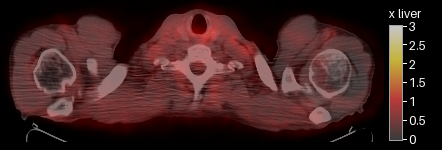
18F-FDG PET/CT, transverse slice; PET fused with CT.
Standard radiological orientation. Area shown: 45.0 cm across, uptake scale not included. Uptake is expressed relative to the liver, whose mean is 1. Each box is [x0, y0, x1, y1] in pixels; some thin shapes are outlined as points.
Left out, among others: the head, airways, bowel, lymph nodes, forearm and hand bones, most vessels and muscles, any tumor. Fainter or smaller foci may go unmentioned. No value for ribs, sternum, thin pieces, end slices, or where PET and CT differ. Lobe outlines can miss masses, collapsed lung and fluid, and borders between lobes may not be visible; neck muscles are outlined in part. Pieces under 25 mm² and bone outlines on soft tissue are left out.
Lower neck and top of the chest.
The left lobe of the thyroid is at [211, 29, 219, 39]. The right lobe of the thyroid is at [178, 25, 188, 40]. Left paraspinal muscles [203, 80, 226, 106]: about 0.6 x liver. The right paraspinal muscles are at [166, 76, 189, 102], about 0.5 x liver. The left clavicle is at [255, 54, 275, 88]. Right clavicle [92, 65, 125, 96]: about 0.3 x liver. The left humerus is at [309, 49, 350, 97], about 0.2 x liver. The right humerus is at [34, 48, 75, 94], about 0.2 x liver. Left scapula, [281, 69, 314, 94] and [310, 107, 330, 122], about 0.4 x liver. Right scapula [48, 97, 71, 115] and [88, 60, 97, 74]: about 0.2 x liver. The vertebrae (parts of two levels) are at [188, 44, 210, 60] and outline 188,57 192,60 188,63 188,68 195,76 205,72 207,66 202,61 208,57 216,63 229,65 233,70 225,74 214,73 200,86 194,85 180,70 165,70 161,67 167,61 181,62 and [195, 85, 200, 90] and [195, 90, 198, 98]. Right rib at [154, 60, 160, 64]. Left rib at [231, 62, 242, 67].